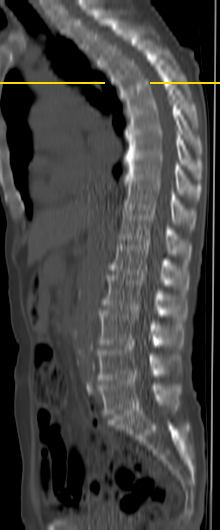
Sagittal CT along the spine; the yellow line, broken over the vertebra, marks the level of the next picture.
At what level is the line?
The line crosses the T6 vertebral body.
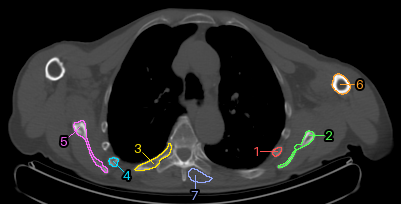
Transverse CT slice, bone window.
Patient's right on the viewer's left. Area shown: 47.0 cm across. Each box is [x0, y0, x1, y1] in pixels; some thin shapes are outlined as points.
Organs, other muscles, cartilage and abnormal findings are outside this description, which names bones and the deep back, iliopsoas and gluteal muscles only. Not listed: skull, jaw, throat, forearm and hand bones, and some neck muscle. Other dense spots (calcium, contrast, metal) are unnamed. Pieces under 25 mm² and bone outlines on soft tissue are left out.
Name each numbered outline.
1: left 6th rib
2: left scapula
3: right 7th rib
4: right 6th rib
5: right scapula
6: left humerus
7: left deep back muscles
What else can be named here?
T6 vertebra: [171, 117, 197, 145] and [181, 167, 185, 180]
Part of T7: outline 175,145 194,146 196,156 208,165 209,173 193,165 185,168 175,164 159,172 158,165 172,154
Left 2nd rib: [232, 20, 247, 29]
Left 3rd rib: [273, 66, 282, 83]
Left 4th rib: [285, 103, 290, 116]
Left 5th rib: [282, 128, 289, 138]
Left 7th rib: [236, 168, 263, 178] and [197, 143, 209, 161]
Right 2nd rib: [135, 19, 157, 37]
Right 3rd rib: [104, 87, 110, 103]
Right 4th rib: [101, 122, 107, 132]
Right 5th rib: [102, 142, 109, 150]
Sternum: [179, 13, 214, 23]
Right humerus: [45, 57, 65, 80]
Right deep back muscles: [156, 166, 179, 181]